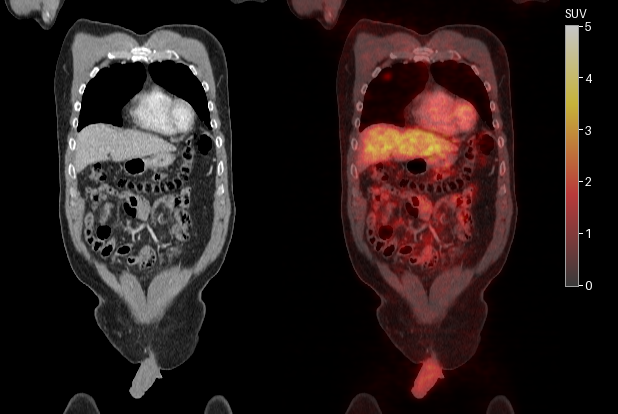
PET/CT with FDG, coronal reformat; left: CT; right: fused PET/CT.
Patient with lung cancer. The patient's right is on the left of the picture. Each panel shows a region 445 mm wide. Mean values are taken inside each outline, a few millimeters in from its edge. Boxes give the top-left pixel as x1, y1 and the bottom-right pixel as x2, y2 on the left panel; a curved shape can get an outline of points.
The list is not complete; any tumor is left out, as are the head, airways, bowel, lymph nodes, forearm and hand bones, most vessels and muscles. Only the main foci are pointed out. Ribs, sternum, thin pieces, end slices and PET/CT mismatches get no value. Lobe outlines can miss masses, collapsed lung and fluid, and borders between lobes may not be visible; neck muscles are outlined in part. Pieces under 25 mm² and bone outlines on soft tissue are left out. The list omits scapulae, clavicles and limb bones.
The plane lies in the front part of the trunk.
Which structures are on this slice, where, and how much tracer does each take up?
Structures:
Liver: x1=75 y1=124 x2=175 y2=171; mean SUV 2.5
Middle lobe of the right lung: x1=77 y1=90 x2=135 y2=130; mean SUV 0.3
Upper lobe of the left lung: x1=148 y1=62 x2=209 y2=126; mean SUV 0.3
Upper lobe of the right lung: x1=86 y1=64 x2=145 y2=91; mean SUV 0.4
Stomach with its contents: x1=123 y1=152 x2=174 y2=175; mean SUV 0.9
Heart muscle: x1=166 y1=97 x2=195 y2=132; mean SUV 1.7
Left ventricle: x1=173 y1=103 x2=189 y2=128; mean SUV 1.9
Right ventricle: x1=131 y1=86 x2=174 y2=136; mean SUV 1.5
Sternum: x1=131 y1=47 x2=151 y2=61
Right ribs: x1=90 y1=67 x2=98 y2=76 and x1=79 y1=84 x2=85 y2=93 and x1=75 y1=103 x2=80 y2=110 and x1=73 y1=118 x2=77 y2=126 and x1=70 y1=139 x2=74 y2=149 and x1=68 y1=165 x2=74 y2=177
Left ribs: x1=167 y1=51 x2=177 y2=57 and x1=189 y1=66 x2=196 y2=74 and x1=202 y1=82 x2=207 y2=91 and x1=208 y1=101 x2=212 y2=110 and x1=211 y1=120 x2=215 y2=126 and x1=216 y1=137 x2=221 y2=147 and x1=218 y1=161 x2=222 y2=175